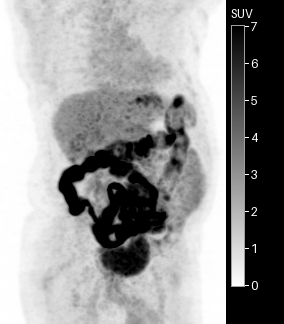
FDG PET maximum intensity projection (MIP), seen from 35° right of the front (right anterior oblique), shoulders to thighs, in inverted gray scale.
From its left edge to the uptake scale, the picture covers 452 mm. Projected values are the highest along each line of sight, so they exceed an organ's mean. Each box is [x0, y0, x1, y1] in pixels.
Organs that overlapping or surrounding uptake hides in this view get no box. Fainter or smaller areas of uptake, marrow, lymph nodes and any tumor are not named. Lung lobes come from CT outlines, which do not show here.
Organs that stand out:
- Liver: [52, 86, 165, 164]; around SUV 3.2 as projected
- Left kidney: [124, 122, 163, 176]; SUV up to 4.8 here
- Right kidney: [62, 131, 98, 183]; SUV up to 5.0 here
- Bladder: [95, 230, 154, 279]; peak above the display maximum of SUV 7
There is a focus of increased uptake in the lower chest or upper abdomen, left of the midline (peak above the display maximum of SUV 7), at [168, 95, 185, 109]. An area of increased uptake lies in the lower chest or upper abdomen, left of the midline, covering [163, 112, 189, 177]; peak above the display maximum of SUV 7.
Further areas of uptake project over the abdomen or pelvis at [56, 133, 168, 248], [166, 224, 173, 231] and [98, 247, 103, 254]; highest among them: peak above the display maximum of SUV 7.